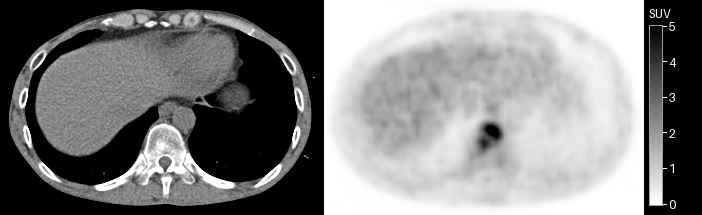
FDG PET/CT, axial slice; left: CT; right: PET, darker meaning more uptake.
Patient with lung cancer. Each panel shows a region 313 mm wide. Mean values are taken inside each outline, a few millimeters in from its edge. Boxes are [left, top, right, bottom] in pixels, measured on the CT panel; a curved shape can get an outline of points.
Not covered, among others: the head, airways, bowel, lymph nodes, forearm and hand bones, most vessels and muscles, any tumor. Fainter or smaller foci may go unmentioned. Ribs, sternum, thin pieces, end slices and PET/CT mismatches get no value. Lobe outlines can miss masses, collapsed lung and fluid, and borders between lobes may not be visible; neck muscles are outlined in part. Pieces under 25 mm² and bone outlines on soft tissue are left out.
Lower chest and upper abdomen.
Liver, [37, 41, 170, 151], SUVmean 1.7. Left lower lobe [188, 55, 296, 181]: SUVmean 0.6, well below the liver. The right lower lobe is at outline 59,45 68,51 62,52 45,67 36,84 33,101 36,123 54,149 71,156 91,155 105,147 129,122 156,107 158,117 145,130 135,160 118,177 101,183 68,180 55,174 35,149 26,118 29,87 35,70, SUVmean 0.7, below the liver. The right middle lobe is at [60, 30, 99, 49]. Left upper lobe: [237, 32, 275, 61]. Myocardium at [191, 35, 236, 78]. Left ventricle at [209, 39, 228, 60]. Right ventricle, [165, 33, 207, 68], SUVmean 1.2, below the liver. Aorta, [172, 107, 195, 129], SUVmean 1.1, below the liver. Inferior vena cava, [125, 96, 150, 117], SUVmean 1.2, below the liver. Left deep back muscles [171, 179, 221, 201]: SUVmean 0.7. The right deep back muscles are at [114, 179, 161, 200], SUVmean 0.7. Vertebrae (parts of two levels), [137, 124, 194, 183] and [161, 177, 171, 193], SUVmean 2.2 away from the focus. Right ribs at [29, 53, 45, 69] and [20, 89, 27, 108] and [23, 125, 31, 148] and outline 142,154 145,162 136,175 111,188 97,188 100,184 116,179 127,172 and [40, 162, 61, 181]. Left ribs: [282, 55, 295, 74] and [294, 89, 302, 111] and [293, 127, 299, 148] and outline 186,154 203,172 231,182 233,186 222,188 203,180 186,165 and [254, 165, 279, 186].
A focus of increased uptake lies in the spine, at [160, 124, 176, 139]; peak above SUV 5, the top of the scale.